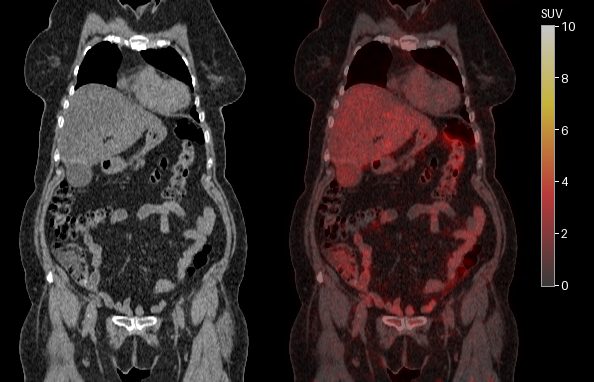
PET/CT with FDG, coronal view; left: CT; right: fused PET/CT.
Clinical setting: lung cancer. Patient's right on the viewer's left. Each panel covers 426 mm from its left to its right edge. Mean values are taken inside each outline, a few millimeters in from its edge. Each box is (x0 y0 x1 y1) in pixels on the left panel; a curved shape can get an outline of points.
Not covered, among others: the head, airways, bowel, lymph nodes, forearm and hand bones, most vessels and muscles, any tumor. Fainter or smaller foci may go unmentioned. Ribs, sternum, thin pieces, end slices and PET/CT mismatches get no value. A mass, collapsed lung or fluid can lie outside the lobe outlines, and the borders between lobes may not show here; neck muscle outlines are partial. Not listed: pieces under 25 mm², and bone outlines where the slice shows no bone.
The plane lies in the front part of the trunk.
| Structure | Location | Uptake |
|---|---|---|
| gallbladder | (67 165 91 186) | SUVmean 2.1, similar to the liver |
| liver | (59 84 160 173) | SUVmean 2.2 |
| right lower lobe | (76 82 81 87) | - |
| right middle lobe | (94 79 114 87) | - |
| left upper lobe | (141 47 192 89) and (190 107 198 119) | SUVmean 0.3, well below the liver |
| right upper lobe | (78 41 120 83) | SUVmean 0.3, well below the liver |
| pancreas | (133 155 143 168) | - |
| stomach | outline 161,124 166,129 164,138 145,153 141,153 134,158 133,155 138,155 143,146 146,145 148,127 and (101 157 126 173) | SUVmean 1.8, below the liver |
| myocardium | (161 79 189 109) | - |
| left ventricle | (170 88 185 106) | SUVmean 1.1, below the liver |
| right ventricle | (124 67 171 113) | SUVmean 1.4, below the liver |
| left external iliac or femoral artery | (175 303 184 327) | - |
| right external iliac or femoral artery | outline 92,296 94,296 96,300 94,301 88,315 88,329 83,332 82,322 87,305 92,299 | - |
| left femoral vein | (172 311 178 329) | - |
| right external iliac or femoral vein | (89 305 96 329) | - |
| left iliopsoas | (191 281 210 323) | SUVmean 0.7 |
| right iliopsoas | (57 285 80 327) | SUVmean 0.7 |
| left pubic bone | (136 316 156 330) | SUVmean 1.7 |
| right pubic bone | (111 316 133 330) | SUVmean 1.7 |
| right ilium | (46 272 52 282) | - |
| sternum | (128 36 147 50) | - |
| right ribs | (105 36 112 40) and (83 47 89 53) and (74 66 77 74) and (69 86 73 94) and (64 101 67 108) and (57 116 63 126) and (54 148 58 160) | - |
| left ribs | (160 41 169 46) and (183 58 187 65) and (191 77 194 85) and (195 97 198 106) and (199 112 204 121) and (205 131 208 139) and (209 157 211 162) | - |